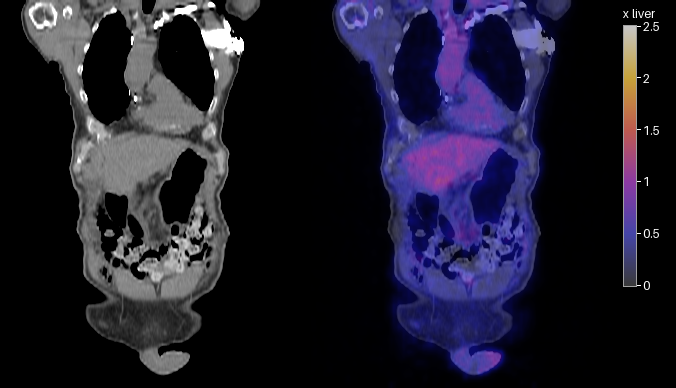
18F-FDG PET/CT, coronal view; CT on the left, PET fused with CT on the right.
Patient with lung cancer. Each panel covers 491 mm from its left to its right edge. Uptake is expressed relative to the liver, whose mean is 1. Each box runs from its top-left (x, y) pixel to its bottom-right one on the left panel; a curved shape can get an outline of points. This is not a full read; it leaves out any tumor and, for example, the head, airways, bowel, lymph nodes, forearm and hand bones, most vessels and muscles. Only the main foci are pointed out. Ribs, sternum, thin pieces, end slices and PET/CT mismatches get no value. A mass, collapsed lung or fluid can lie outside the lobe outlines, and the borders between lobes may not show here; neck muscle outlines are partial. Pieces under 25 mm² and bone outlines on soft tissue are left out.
The plane lies in the front part of the trunk.
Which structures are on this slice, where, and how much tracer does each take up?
Liver (86, 135) to (186, 193): here 0.9 times the whole liver's mean. The right middle lobe is at (87, 94) to (129, 121), mean uptake 0.2 times the liver's. The left upper lobe is at (159, 16) to (213, 109), mean uptake 0.2 times the liver's. The right upper lobe is at (83, 13) to (129, 93), mean uptake 0.2 times the liver's. The stomach is at (168, 147) to (209, 196), mean uptake 0.3 times the liver's. The left thyroid lobe is at (155, 0) to (165, 8). Right thyroid lobe at (136, 0) to (140, 2). The myocardium is at (188, 106) to (202, 124). Right ventricle, (136, 84) to (192, 130), mean uptake 0.7 times the liver's. The aorta is at (126, 38) to (156, 90), mean uptake 0.8 times the liver's. The pulmonary artery is at (149, 75) to (168, 87), mean uptake 0.7 times the liver's. Right humerus, (29, 0) to (56, 27), mean uptake 0.4 times the liver's. Right scapula: (64, 6) to (71, 18). The right ribs are at (103, 6) to (115, 15) and (93, 25) to (97, 30) and (84, 44) to (88, 52) and (78, 66) to (82, 74) and (81, 91) to (86, 102). The left ribs are at (182, 13) to (196, 21) and (201, 31) to (205, 37) and (210, 53) to (212, 58) and (214, 69) to (217, 80) and (208, 97) to (216, 112).